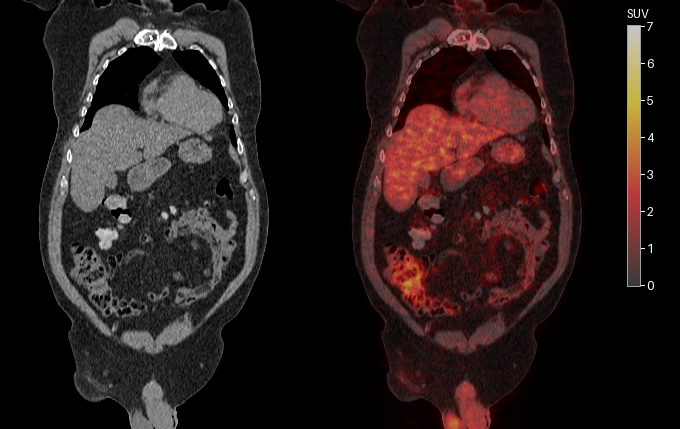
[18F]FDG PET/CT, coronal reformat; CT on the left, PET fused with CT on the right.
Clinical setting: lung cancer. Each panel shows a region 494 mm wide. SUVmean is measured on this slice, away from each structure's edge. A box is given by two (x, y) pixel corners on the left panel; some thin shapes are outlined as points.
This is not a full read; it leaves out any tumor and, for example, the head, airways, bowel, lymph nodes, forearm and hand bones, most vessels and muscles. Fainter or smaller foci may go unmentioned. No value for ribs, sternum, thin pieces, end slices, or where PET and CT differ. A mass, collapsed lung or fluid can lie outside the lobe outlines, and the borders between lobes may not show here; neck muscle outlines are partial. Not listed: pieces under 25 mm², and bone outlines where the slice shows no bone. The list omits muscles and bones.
The plane lies in the front part of the trunk.
Gallbladder: (106, 174)-(116, 188). Liver (70, 105)-(190, 211): SUVmean 2.4. Right lower lobe: (81, 114)-(92, 130). Right middle lobe (86, 81)-(139, 115): SUVmean 0.6, well below the liver. Left upper lobe, outline (187, 51) (199, 52) (214, 71) (223, 90) (227, 110) (211, 89) (205, 87) (196, 78) (193, 78) (173, 57) (173, 52) and (230, 129)-(235, 143), SUVmean 0.4, well below the liver. Right upper lobe (98, 47)-(157, 83): SUVmean 0.5, well below the liver. Stomach, (128, 157)-(169, 190) and (178, 139)-(210, 162), SUVmean 1.8, below the liver. Myocardium, (191, 92)-(221, 126), SUVmean 1.2, below the liver. Right atrium (142, 86)-(157, 115): SUVmean 1.7, below the liver. The left ventricle is at (203, 103)-(214, 115). Right ventricle (156, 75)-(208, 130): SUVmean 1.6, below the liver. Portal and splenic vein at (140, 144)-(143, 147).